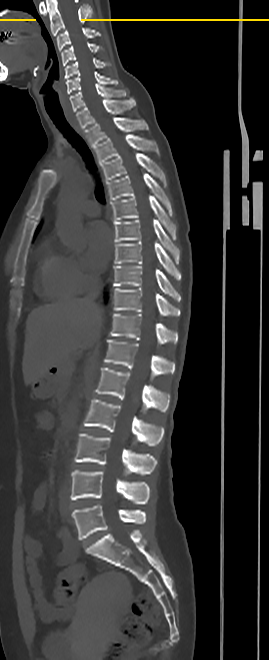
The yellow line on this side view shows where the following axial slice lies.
The line crosses the C2 vertebral body.
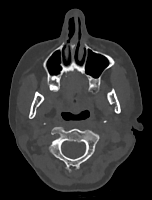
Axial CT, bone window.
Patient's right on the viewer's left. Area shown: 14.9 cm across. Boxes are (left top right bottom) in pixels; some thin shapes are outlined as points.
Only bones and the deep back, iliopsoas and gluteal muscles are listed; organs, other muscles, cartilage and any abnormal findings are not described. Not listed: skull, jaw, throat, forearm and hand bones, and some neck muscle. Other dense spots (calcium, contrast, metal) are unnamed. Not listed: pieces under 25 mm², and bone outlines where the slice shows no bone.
[{"structure": "C2 vertebra", "location": "(49 127 99 172)"}]